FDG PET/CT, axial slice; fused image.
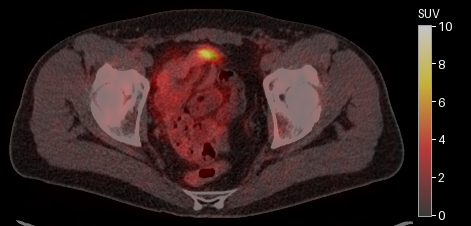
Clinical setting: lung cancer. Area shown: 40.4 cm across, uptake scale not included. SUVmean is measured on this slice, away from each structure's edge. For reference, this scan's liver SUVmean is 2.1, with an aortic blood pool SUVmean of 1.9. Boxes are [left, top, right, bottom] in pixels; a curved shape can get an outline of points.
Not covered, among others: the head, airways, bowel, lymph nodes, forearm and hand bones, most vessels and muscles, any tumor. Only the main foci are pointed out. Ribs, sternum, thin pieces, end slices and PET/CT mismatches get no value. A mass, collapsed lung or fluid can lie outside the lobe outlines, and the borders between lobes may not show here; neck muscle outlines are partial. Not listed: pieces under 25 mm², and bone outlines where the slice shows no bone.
Pelvic level.
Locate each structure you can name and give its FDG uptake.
[{"structure": "left external iliac or femoral artery", "location": "[272, 49, 280, 56]"}, {"structure": "right external iliac or femoral artery", "location": "[132, 48, 140, 56]"}, {"structure": "left external iliac or femoral vein", "location": "[260, 54, 273, 70]"}, {"structure": "right external iliac or femoral vein", "location": "[140, 53, 153, 65]"}, {"structure": "left gluteus maximus", "location": "outline 372,126 377,126 377,135 373,152 364,164 317,173 263,198 237,199 240,191 274,163 353,136", "uptake": "SUVmean 0.6"}, {"structure": "right gluteus maximus", "location": "outline 35,122 64,139 99,146 142,163 173,186 180,194 180,201 160,198 106,173 54,164 40,152", "uptake": "SUVmean 0.6"}, {"structure": "left gluteus medius", "location": "[335, 65, 377, 138]", "uptake": "SUVmean 0.7"}, {"structure": "right gluteus medius", "location": "[34, 65, 74, 138]", "uptake": "SUVmean 0.6"}, {"structure": "left gluteus minimus", "location": "[321, 65, 345, 127]", "uptake": "SUVmean 0.6"}, {"structure": "right gluteus minimus", "location": "outline 75,79 79,82 88,113 99,130 94,130 81,121 69,99 69,91", "uptake": "SUVmean 0.6"}, {"structure": "left iliopsoas", "location": "[274, 39, 327, 67]", "uptake": "SUVmean 0.7"}, {"structure": "right iliopsoas", "location": "[86, 40, 140, 68]", "uptake": "SUVmean 0.7"}, {"structure": "left ilium and acetabulum", "location": "[264, 65, 320, 147]", "uptake": "SUVmean 0.8"}, {"structure": "right ilium and acetabulum", "location": "[92, 64, 148, 146]", "uptake": "SUVmean 1.0"}, {"structure": "sacrum", "location": "[184, 190, 235, 209]"}, {"structure": "left femur", "location": "[287, 84, 315, 114]", "uptake": "SUVmean 0.6"}, {"structure": "right femur", "location": "[99, 87, 119, 108]"}]
There is increased uptake at [197, 48, 219, 61] (peak SUV 7.9 in this picture).